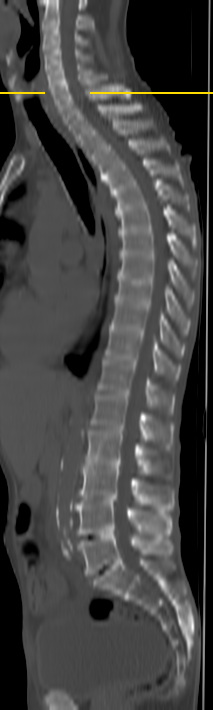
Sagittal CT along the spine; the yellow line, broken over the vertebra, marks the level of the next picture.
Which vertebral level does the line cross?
The line crosses the C6 vertebral body.
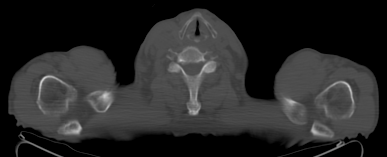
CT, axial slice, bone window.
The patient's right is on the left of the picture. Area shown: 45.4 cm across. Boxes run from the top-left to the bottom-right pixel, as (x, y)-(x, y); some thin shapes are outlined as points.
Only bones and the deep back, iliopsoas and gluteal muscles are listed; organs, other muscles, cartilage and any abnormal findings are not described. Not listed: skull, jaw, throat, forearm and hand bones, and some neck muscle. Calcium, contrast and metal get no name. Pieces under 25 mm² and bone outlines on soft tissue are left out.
C6 at (166, 47)-(217, 63). Part of C7: outline (210, 61) (215, 62) (216, 66) (214, 70) (206, 70) (202, 75) (196, 94) (200, 107) (192, 115) (187, 107) (190, 92) (182, 72) (168, 68) (171, 63) (175, 63) (188, 76) (195, 76). Left clavicle: (282, 96)-(305, 122). Right clavicle: (84, 91)-(112, 111). The left humerus is at (318, 80)-(354, 118). Right humerus at (37, 75)-(74, 117). The left scapula is at (312, 117)-(332, 136). Right scapula: (58, 119)-(80, 134). Left paraspinal muscles (part): (201, 88)-(218, 107). Right paraspinal muscles (part): (164, 83)-(183, 107).